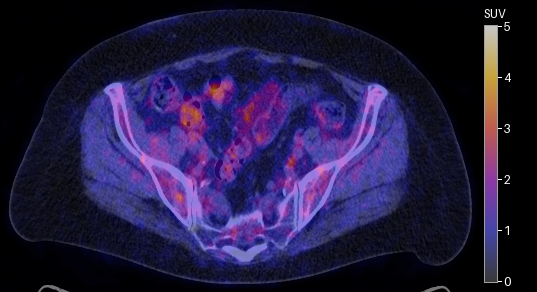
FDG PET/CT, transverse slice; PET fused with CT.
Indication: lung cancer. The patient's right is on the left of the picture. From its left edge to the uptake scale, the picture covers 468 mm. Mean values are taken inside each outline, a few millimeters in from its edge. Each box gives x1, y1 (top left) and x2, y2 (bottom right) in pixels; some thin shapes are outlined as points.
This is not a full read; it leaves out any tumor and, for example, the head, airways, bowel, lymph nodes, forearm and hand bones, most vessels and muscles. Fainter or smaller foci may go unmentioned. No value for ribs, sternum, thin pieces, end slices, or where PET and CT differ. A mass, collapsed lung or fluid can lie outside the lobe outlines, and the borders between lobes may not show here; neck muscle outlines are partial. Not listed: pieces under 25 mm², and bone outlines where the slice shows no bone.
Pelvic level.
| Structure | Location | Uptake |
|---|---|---|
| left iliac artery | x1=294 y1=135 x2=299 y2=142 | - |
| right iliac artery | x1=188 y1=131 x2=198 y2=139 | - |
| left iliac vein | x1=292 y1=146 x2=304 y2=159 | - |
| right iliac vein | x1=188 y1=140 x2=199 y2=151 | - |
| left gluteus maximus | outline 386,186 399,191 399,202 391,210 346,228 318,244 295,247 300,237 340,206 | mean SUV 0.8 |
| right gluteus maximus | outline 85,181 94,181 122,192 170,218 188,232 196,248 191,250 97,204 85,193 | mean SUV 0.7 |
| left gluteus medius | x1=332 y1=111 x2=405 y2=199 | mean SUV 1.1 |
| right gluteus medius | x1=82 y1=115 x2=154 y2=196 | mean SUV 1.0 |
| left gluteus minimus | outline 382,125 381,134 373,148 348,167 349,161 368,144 372,135 | - |
| right gluteus minimus | outline 103,101 107,101 110,108 114,130 141,165 126,159 109,140 103,125 | mean SUV 0.8 |
| left iliopsoas muscle | outline 362,103 364,108 358,137 341,156 328,162 317,162 300,144 300,135 311,128 318,129 323,140 344,137 351,130 | mean SUV 1.2 |
| right iliopsoas muscle | x1=128 y1=109 x2=187 y2=162 | mean SUV 1.4 |
| left iliac bone | outline 369,85 379,85 387,91 379,103 373,133 367,144 339,169 324,204 299,230 299,183 306,174 341,157 354,145 362,128 | mean SUV 1.7 |
| right iliac bone | outline 112,83 121,83 128,124 137,144 190,180 193,191 190,225 183,224 163,202 151,172 118,134 111,98 105,91 | mean SUV 1.7 |
| sacrum | x1=191 y1=186 x2=298 y2=261 | mean SUV 1.3 |